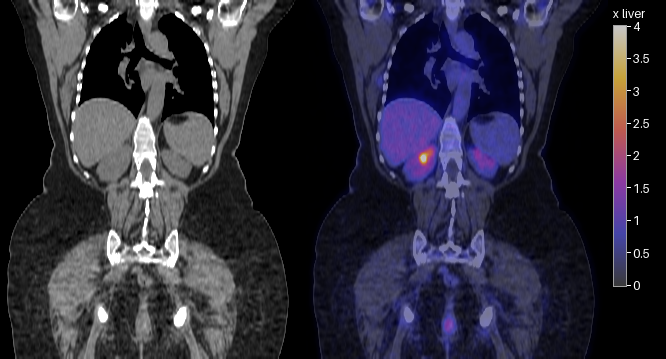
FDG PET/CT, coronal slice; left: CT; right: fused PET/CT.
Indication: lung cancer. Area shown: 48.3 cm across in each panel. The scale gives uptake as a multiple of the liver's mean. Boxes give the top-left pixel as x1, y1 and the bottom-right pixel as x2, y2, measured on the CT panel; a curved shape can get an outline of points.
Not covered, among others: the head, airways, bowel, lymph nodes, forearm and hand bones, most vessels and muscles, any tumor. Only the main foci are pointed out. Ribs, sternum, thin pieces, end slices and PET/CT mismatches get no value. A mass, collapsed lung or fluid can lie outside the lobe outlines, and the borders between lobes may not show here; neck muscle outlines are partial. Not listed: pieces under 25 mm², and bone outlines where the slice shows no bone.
The plane lies in the middle of the trunk.
[{"structure": "right adrenal gland", "location": "x1=128 y1=134 x2=130 y2=139"}, {"structure": "left kidney", "location": "x1=162 y1=150 x2=191 y2=177", "uptake": "mean uptake 1.1 times the liver's"}, {"structure": "right kidney", "location": "x1=96 y1=144 x2=130 y2=180", "uptake": "mean uptake 1.8 times the liver's"}, {"structure": "liver", "location": "x1=74 y1=97 x2=134 y2=168", "uptake": "mean uptake on this slice 1.0 times the whole liver's mean"}, {"structure": "left lower lobe", "location": "x1=162 y1=72 x2=213 y2=121", "uptake": "mean uptake 0.3 times the liver's"}, {"structure": "right lower lobe", "location": "x1=79 y1=72 x2=143 y2=115", "uptake": "mean uptake 0.4 times the liver's"}, {"structure": "right middle lobe", "location": "x1=84 y1=62 x2=116 y2=71"}, {"structure": "left upper lobe", "location": "x1=160 y1=16 x2=211 y2=80", "uptake": "mean uptake 0.3 times the liver's"}, {"structure": "right upper lobe", "location": "x1=85 y1=16 x2=131 y2=68", "uptake": "mean uptake 0.2 times the liver's"}, {"structure": "spleen", "location": "x1=164 y1=112 x2=212 y2=164", "uptake": "mean uptake 0.7 times the liver's"}, {"structure": "left atrium", "location": "x1=146 y1=75 x2=149 y2=77"}, {"structure": "aorta", "location": "x1=146 y1=75 x2=165 y2=121 and x1=148 y1=31 x2=167 y2=55", "uptake": "mean uptake 0.7 times the liver's"}, {"structure": "pulmonary artery", "location": "x1=162 y1=53 x2=172 y2=58"}, {"structure": "left deep back muscles", "location": "x1=148 y1=187 x2=181 y2=242", "uptake": "mean uptake 0.3 times the liver's"}, {"structure": "right deep back muscles", "location": "x1=110 y1=194 x2=143 y2=242", "uptake": "mean uptake 0.3 times the liver's"}, {"structure": "left gluteus maximus", "location": "x1=186 y1=243 x2=234 y2=355", "uptake": "mean uptake 0.2 times the liver's"}, {"structure": "right gluteus maximus", "location": "x1=50 y1=237 x2=100 y2=352", "uptake": "mean uptake 0.3 times the liver's"}, {"structure": "left gluteus medius", "location": "x1=182 y1=234 x2=190 y2=252"}, {"structure": "right psoas", "location": "x1=131 y1=169 x2=133 y2=177"}, {"structure": "left ilium", "location": "x1=166 y1=231 x2=177 y2=264", "uptake": "mean uptake 0.5 times the liver's"}, {"structure": "left ischium", "location": "x1=174 y1=306 x2=185 y2=327"}, {"structure": "right ilium", "location": "x1=107 y1=231 x2=119 y2=261", "uptake": "mean uptake 0.5 times the liver's"}, {"structure": "right ischium", "location": "x1=98 y1=306 x2=106 y2=321"}, {"structure": "sacrum", "location": "x1=118 y1=240 x2=169 y2=264", "uptake": "mean uptake 0.6 times the liver's"}, {"structure": "left clavicle", "location": "x1=192 y1=6 x2=199 y2=15"}, {"structure": "right clavicle", "location": "x1=99 y1=3 x2=106 y2=11"}, {"structure": "left humerus", "location": "x1=218 y1=0 x2=246 y2=27", "uptake": "mean uptake 0.3 times the liver's"}, {"structure": "right humerus", "location": "x1=54 y1=0 x2=77 y2=21", "uptake": "mean uptake 0.3 times the liver's"}, {"structure": "left scapula", "location": "x1=207 y1=9 x2=212 y2=18"}, {"structure": "right scapula", "location": "x1=81 y1=3 x2=86 y2=11"}, {"structure": "vertebrae (parts of 9 levels)", "location": "x1=140 y1=3 x2=153 y2=11 and x1=142 y1=12 x2=150 y2=18 and x1=135 y1=119 x2=153 y2=136 and x1=133 y1=137 x2=155 y2=155 and x1=135 y1=156 x2=143 y2=168 and x1=148 y1=156 x2=155 y2=168 and x1=131 y1=172 x2=163 y2=196 and x1=145 y1=200 x2=148 y2=214 and x1=143 y1=219 x2=147 y2=230 and x1=142 y1=231 x2=145 y2=236", "uptake": "mean uptake 0.8 times the liver's"}, {"structure": "right ribs", "location": "x1=110 y1=12 x2=117 y2=21 and x1=94 y1=28 x2=99 y2=36 and x1=86 y1=47 x2=89 y2=55 and x1=82 y1=59 x2=84 y2=68 and x1=78 y1=75 x2=81 y2=80 and x1=77 y1=84 x2=80 y2=90 and x1=76 y1=97 x2=78 y2=102 and x1=72 y1=112 x2=74 y2=121 and x1=70 y1=131 x2=72 y2=139 and x1=74 y1=156 x2=76 y2=161 and x1=84 y1=172 x2=88 y2=177"}, {"structure": "left ribs", "location": "x1=176 y1=12 x2=183 y2=21 and x1=193 y1=28 x2=199 y2=36 and x1=205 y1=44 x2=208 y2=52 and x1=208 y1=56 x2=212 y2=65 and x1=212 y1=72 x2=215 y2=77 and x1=212 y1=81 x2=216 y2=90 and x1=214 y1=94 x2=217 y2=102 and x1=214 y1=109 x2=217 y2=118 and x1=214 y1=128 x2=217 y2=136 and x1=212 y1=147 x2=214 y2=155 and x1=204 y1=165 x2=207 y2=171"}]
On PET there is increased uptake at x1=113 y1=150 x2=126 y2=164, in or next to the right kidney (peak above 4 times the liver's mean, the top of the scale).